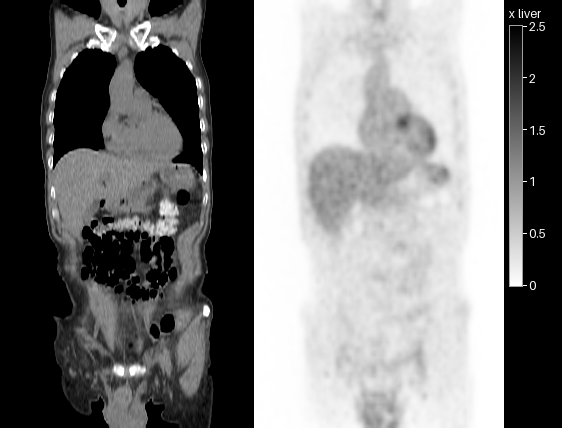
[18F]FDG PET/CT, coronal slice; CT on the left, PET in inverted gray scale on the right.
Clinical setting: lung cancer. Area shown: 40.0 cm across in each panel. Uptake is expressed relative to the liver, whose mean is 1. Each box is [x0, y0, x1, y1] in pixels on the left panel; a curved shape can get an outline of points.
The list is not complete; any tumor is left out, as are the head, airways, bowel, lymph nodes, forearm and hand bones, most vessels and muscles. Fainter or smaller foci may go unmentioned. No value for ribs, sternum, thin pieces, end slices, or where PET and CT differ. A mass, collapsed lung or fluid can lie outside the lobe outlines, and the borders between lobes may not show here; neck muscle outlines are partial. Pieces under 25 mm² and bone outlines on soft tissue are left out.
The plane lies in the front part of the trunk.
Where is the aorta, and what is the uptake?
At [110, 62, 135, 115]; about 0.8 x liver.
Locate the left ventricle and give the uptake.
At [150, 119, 177, 155]; about 0.9 x liver.
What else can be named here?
Right ventricle: [120, 122, 151, 158]; about 0.8 x liver
Liver: [54, 150, 164, 236]; here 0.9 times the whole liver's mean
Upper lobe of the right lung: [56, 50, 116, 105]; about 0.2 x liver
Right atrium: [102, 106, 123, 152]; about 0.8 x liver
Lower lobe of the right lung: outline 67,141 89,141 90,144 96,144 99,149 90,149 89,146 76,146 75,149 67,149 63,155 56,159 54,165 54,147 60,147 61,144 66,144
Left femoral vein: [160, 359, 164, 371]
Right clavicle: [95, 25, 116, 46]; about 0.5 x liver
Pulmonary trunk: [133, 87, 150, 118]; about 0.7 x liver
Left lobe of the thyroid: [121, 0, 130, 18]
Left clavicle: [130, 22, 149, 46]; about 0.5 x liver
Left ribs: [151, 37, 158, 46] and [173, 50, 177, 55] and [186, 62, 191, 68] and [196, 78, 200, 86] and [198, 97, 201, 108] and [200, 119, 204, 130] and [202, 144, 206, 152] and [203, 169, 206, 180] and [203, 194, 206, 205]
Middle lobe of the right lung: [54, 100, 108, 149]; about 0.2 x liver
Right lobe of the thyroid: [114, 0, 120, 21]
Right pubic bone near the pubic tubercle: [114, 366, 123, 374]
Upper lobe of the left lung: [134, 47, 200, 152]; about 0.2 x liver
Left external iliac or femoral artery: [163, 347, 171, 374]
Left iliac bone: [204, 306, 209, 315]
Stomach with its contents: [106, 162, 193, 211]; about 0.8 x liver
Left iliopsoas muscle: [178, 325, 198, 368]; about 0.3 x liver
Lower lobe of the left lung: [174, 147, 201, 174]
Heart muscle: outline 149,112 163,112 163,115 169,116 171,121 179,128 182,134 182,146 173,158 152,158 148,150 143,146 139,133 139,122 144,116 148,116; about 1.1 x liver
Gallbladder: [84, 203, 97, 224]
Right ribs: [87, 41, 96, 46] and [72, 53, 76, 58] and [61, 69, 64, 77] and [51, 91, 55, 99] and [49, 112, 53, 121] and [50, 134, 53, 143] and [48, 156, 52, 168] and [51, 187, 54, 196] and [52, 209, 53, 215]
Left pubic bone near the pubic tubercle: [130, 366, 143, 374]